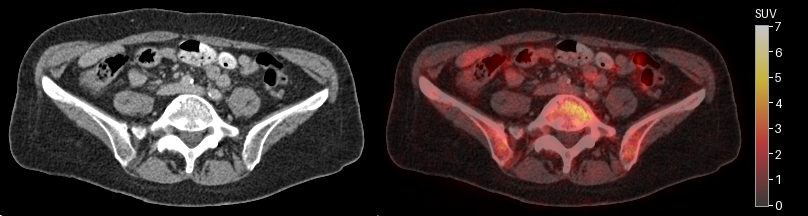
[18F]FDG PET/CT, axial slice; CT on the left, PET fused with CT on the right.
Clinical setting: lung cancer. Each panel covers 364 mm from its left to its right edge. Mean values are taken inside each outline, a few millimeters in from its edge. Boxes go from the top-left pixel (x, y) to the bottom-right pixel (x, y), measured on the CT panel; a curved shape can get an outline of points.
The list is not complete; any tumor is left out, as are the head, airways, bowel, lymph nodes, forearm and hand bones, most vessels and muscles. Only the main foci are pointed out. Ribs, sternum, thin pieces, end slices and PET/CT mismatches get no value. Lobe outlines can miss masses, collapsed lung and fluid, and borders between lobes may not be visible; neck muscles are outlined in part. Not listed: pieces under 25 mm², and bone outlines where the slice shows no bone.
Level of the iliac crests.
The left common iliac artery is at (209, 88) to (222, 100). Right common iliac artery: (179, 75) to (192, 84). Left iliac vein: (181, 85) to (206, 97). The right common iliac vein is at (158, 84) to (178, 95). The left deep back muscles are at (196, 153) to (242, 183), SUVmean 0.8. The right deep back muscles are at (133, 150) to (183, 181), SUVmean 0.7. Left gluteus medius (266, 113) to (311, 147): SUVmean 0.6. Right gluteus medius, outline (56, 102) (77, 107) (94, 119) (108, 136) (108, 146) (62, 115) (56, 109), SUVmean 0.7. Left psoas (227, 88) to (257, 114): SUVmean 0.8. Right psoas, (115, 92) to (151, 112), SUVmean 0.8. Left ilium outline (324, 88) (328, 88) (328, 95) (322, 104) (290, 115) (272, 128) (263, 141) (257, 163) (252, 169) (247, 169) (243, 150) (250, 130): SUVmean 2.0. The right ilium is at outline (42, 76) (96, 112) (125, 125) (134, 157) (123, 166) (115, 157) (106, 130) (74, 104) (47, 94) (42, 87), SUVmean 2.0. The sacrum is at (132, 127) to (145, 138). The vertebra is at (152, 95) to (237, 138) and outline (172, 138) (177, 138) (189, 148) (197, 147) (206, 138) (214, 139) (217, 144) (201, 152) (192, 162) (189, 172) (183, 153) (175, 147) (164, 147), SUVmean 2.8.